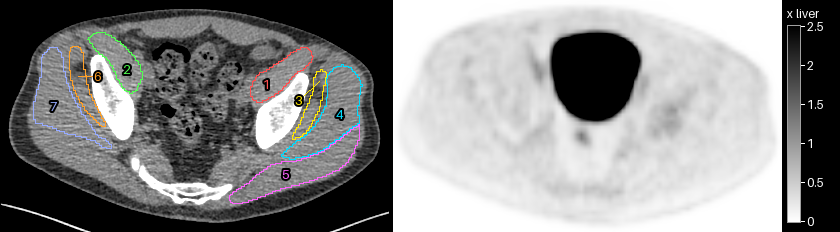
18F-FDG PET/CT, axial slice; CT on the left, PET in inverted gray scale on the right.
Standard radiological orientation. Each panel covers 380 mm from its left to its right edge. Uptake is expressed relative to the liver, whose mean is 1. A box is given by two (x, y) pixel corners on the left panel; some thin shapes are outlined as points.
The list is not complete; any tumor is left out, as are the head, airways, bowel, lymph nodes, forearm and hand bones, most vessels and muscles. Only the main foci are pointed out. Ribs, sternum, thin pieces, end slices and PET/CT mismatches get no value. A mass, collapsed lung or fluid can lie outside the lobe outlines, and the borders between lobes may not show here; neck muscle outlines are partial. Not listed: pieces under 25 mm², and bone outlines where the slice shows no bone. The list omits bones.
Pelvis.
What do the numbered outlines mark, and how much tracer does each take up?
1: left iliopsoas, mean uptake 0.4 times the liver's
2: right iliopsoas, mean uptake 0.4 times the liver's
3: left gluteus minimus, mean uptake 0.4 times the liver's
4: left gluteus medius, mean uptake 0.3 times the liver's
5: left gluteus maximus, mean uptake 0.3 times the liver's
6: right gluteus minimus, mean uptake 0.5 times the liver's
7: right gluteus medius, mean uptake 0.3 times the liver's
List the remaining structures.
Left iliac artery: (246, 71)-(255, 83)
Right iliac artery: (133, 49)-(142, 60)
Left iliac vein: (235, 83)-(251, 105)
Right iliac vein: (141, 61)-(154, 85)
Right gluteus maximus: outline (35, 124) (63, 132) (87, 148) (114, 158) (145, 184) (151, 192) (148, 199) (136, 199) (122, 193) (109, 183) (47, 153) (33, 133); mean uptake 0.3 times the liver's
There is increased uptake at (158, 33)-(246, 120) (peak above 2.5 times the liver's mean, the top of the scale).